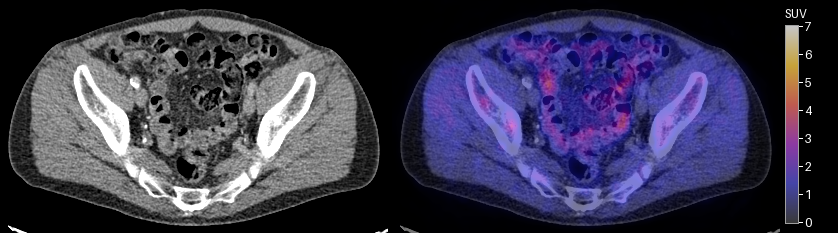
18F-FDG PET/CT, axial view; CT on the left, PET fused with CT on the right.
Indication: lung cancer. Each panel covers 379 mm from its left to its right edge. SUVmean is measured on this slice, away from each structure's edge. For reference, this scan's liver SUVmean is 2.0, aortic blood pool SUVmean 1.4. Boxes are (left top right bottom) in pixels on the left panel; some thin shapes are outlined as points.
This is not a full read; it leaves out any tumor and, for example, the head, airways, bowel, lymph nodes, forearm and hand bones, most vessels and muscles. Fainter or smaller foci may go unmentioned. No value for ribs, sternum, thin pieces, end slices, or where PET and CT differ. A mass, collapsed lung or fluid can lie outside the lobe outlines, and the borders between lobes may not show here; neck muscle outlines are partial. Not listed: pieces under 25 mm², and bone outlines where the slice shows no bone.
The slice passes through the pelvis.
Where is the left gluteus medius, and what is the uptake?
At (279 80 352 162); SUVmean about 1.3.
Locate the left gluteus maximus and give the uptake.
Outline 339,148 346,148 349,153 347,167 340,175 284,190 254,204 239,204 242,193 257,188 278,171; SUVmean about 1.0.
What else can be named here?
Right gluteus minimus: outline 59,66 69,73 73,95 97,126 101,138 85,130 65,105 56,78; SUVmean about 1.5
Right gluteus medius: outline 44,73 52,77 64,112 106,156 86,144 56,144 36,133 33,124 34,86; SUVmean about 1.5
Left iliac vein: (242 93 255 115)
Right gluteus maximus: outline 34,139 73,148 103,163 137,183 149,201 136,204 97,185 45,172 34,153; SUVmean about 1.0
Right iliac artery: (130 76 140 87)
Left gluteus minimus: outline 327,76 335,77 337,82 323,113 306,130 288,138 290,129 312,107 319,82; SUVmean about 1.3
Left ilium: (258 73 315 156) and (250 162 260 176); SUVmean about 1.8
Left iliac artery: (247 81 255 93)
Right ilium: (74 65 129 156) and (125 159 135 173); SUVmean about 1.7
Right iliopsoas: outline 76,49 101,60 126,79 130,88 129,104 124,107 116,104 102,90 87,66 70,58; SUVmean about 1.3
Sacrum: outline 142,170 145,173 149,174 152,177 152,179 155,180 157,182 157,184 160,186 160,189 165,194 167,194 168,196 175,196 176,195 175,186 178,186 179,188 189,188 190,190 197,190 198,188 199,190 203,190 204,188 205,190 209,191 207,193 207,196 212,199 216,194 220,193 221,191 226,190 228,183 237,179 241,174 246,174 247,178 249,179 249,182 244,186 243,189 240,192 235,194 234,199 230,202 229,201 224,201 223,199 218,199 217,201 208,202 201,209 191,210 190,212 189,210 187,210 186,211 187,213 185,213 184,210 182,210 178,205 176,205 174,202 171,201 169,196 153,196 150,195 148,193 148,191 145,189 144,186 139,182 139,174 141,173; SUVmean about 1.0
Right iliac vein: (135 88 146 105)
Left iliopsoas: (255 53 320 108); SUVmean about 1.3